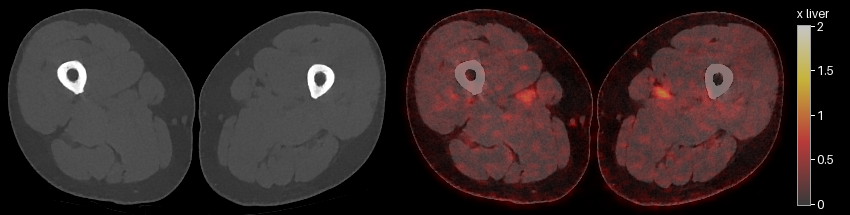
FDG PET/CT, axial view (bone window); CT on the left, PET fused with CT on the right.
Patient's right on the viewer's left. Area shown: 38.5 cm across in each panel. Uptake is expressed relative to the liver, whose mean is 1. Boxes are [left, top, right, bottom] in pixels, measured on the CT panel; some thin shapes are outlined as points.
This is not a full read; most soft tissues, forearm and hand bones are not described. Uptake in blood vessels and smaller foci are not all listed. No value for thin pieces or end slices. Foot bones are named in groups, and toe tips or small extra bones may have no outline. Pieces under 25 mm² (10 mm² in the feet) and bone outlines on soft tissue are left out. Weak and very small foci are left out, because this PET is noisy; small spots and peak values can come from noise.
Thigh level.
| Structure | Location | Uptake |
|---|---|---|
| left femur | [308, 63, 334, 97] | mean uptake 0.1 times the liver's |
| right femur | [56, 58, 87, 94] | mean uptake 0.2 times the liver's |